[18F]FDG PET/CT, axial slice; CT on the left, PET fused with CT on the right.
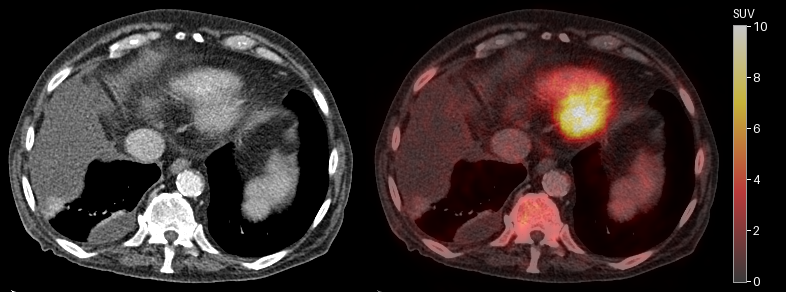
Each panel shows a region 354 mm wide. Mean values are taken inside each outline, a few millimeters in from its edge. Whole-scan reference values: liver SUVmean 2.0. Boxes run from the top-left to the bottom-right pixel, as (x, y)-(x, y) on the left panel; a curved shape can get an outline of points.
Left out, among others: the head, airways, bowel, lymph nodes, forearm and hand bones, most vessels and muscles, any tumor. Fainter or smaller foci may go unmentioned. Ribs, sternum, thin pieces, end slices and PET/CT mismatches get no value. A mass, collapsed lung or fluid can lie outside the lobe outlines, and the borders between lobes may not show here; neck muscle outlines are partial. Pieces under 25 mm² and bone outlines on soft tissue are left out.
Level of the lung bases and upper abdomen.
Left lower lobe at (206, 92)-(327, 255). Right lower lobe at (49, 161)-(159, 241). The spleen is at (248, 162)-(290, 212). Myocardium, (197, 93)-(242, 132), peak above SUV 10, the top of the scale. Right ventricle (165, 67)-(238, 103): SUVmean 3.6, above the liver. Aorta (176, 170)-(202, 195): SUVmean 1.2, below the liver. The inferior vena cava is at (125, 128)-(164, 161), SUVmean 1.3, below the liver. Left deep back muscles (174, 252)-(224, 271): SUVmean 0.6. The right deep back muscles are at (117, 249)-(162, 268), SUVmean 0.6. Sternum: (194, 35)-(200, 41). Vertebrae (parts of two levels) (143, 193)-(196, 246) and (162, 247)-(173, 272): SUVmean 3.4. Right ribs: (48, 70)-(68, 91) and (26, 128)-(33, 149) and (23, 178)-(35, 211) and (126, 225)-(147, 244) and (59, 239)-(96, 257). Left ribs at (314, 90)-(327, 115) and (328, 150)-(336, 175) and (313, 199)-(329, 228) and (194, 226)-(216, 252) and (242, 252)-(285, 269).